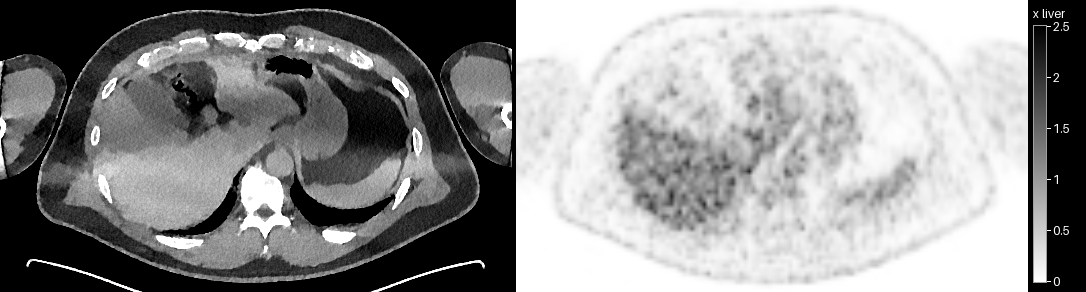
FDG PET/CT, axial slice; CT on the left, PET in inverted gray scale on the right.
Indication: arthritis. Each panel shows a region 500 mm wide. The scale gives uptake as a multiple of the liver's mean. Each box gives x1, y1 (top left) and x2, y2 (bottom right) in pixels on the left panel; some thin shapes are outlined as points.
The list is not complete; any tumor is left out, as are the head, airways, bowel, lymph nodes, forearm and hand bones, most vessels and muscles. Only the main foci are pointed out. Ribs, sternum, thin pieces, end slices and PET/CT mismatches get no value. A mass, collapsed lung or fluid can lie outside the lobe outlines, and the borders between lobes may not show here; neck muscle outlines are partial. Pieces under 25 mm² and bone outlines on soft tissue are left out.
Lower chest and upper abdomen.
Gallbladder, x1=127 y1=76 x2=183 y2=128, about 0.4 x liver. Liver x1=101 y1=58 x2=298 y2=229 and x1=204 y1=107 x2=215 y2=122: here 1.0 times the whole liver's mean. Lower lobe of the left lung, outline 295,178 308,198 327,209 363,210 390,200 377,214 361,223 344,226 315,224 293,201 290,190, about 0.3 x liver. Lower lobe of the right lung: outline 230,190 235,193 234,203 225,220 214,229 201,234 173,232 188,230 206,221 221,206. Spleen, x1=307 y1=158 x2=401 y2=208, about 0.8 x liver. Stomach with its contents x1=256 y1=52 x2=347 y2=160: about 0.6 x liver. The aorta is at x1=265 y1=149 x2=294 y2=175, about 0.8 x liver. The IVC is at x1=244 y1=146 x2=258 y2=155. The portal or splenic vein is at x1=227 y1=119 x2=237 y2=128. The left paraspinal muscles are at x1=271 y1=228 x2=331 y2=261, about 0.3 x liver. Right paraspinal muscles x1=200 y1=228 x2=260 y2=263: about 0.2 x liver. The left humerus is at x1=502 y1=103 x2=511 y2=128. Right humerus: x1=0 y1=118 x2=5 y2=138. Sternum: x1=245 y1=40 x2=260 y2=50. The vertebra is at x1=241 y1=169 x2=283 y2=211 and x1=242 y1=215 x2=287 y2=237, about 0.7 x liver. The right ribs are at x1=103 y1=77 x2=116 y2=96 and x1=91 y1=127 x2=99 y2=144 and x1=98 y1=174 x2=111 y2=203 and x1=155 y1=236 x2=204 y2=247. Left ribs at x1=354 y1=51 x2=371 y2=67 and x1=392 y1=77 x2=407 y2=96 and x1=412 y1=128 x2=422 y2=153 and x1=392 y1=177 x2=410 y2=209 and x1=319 y1=230 x2=354 y2=243.